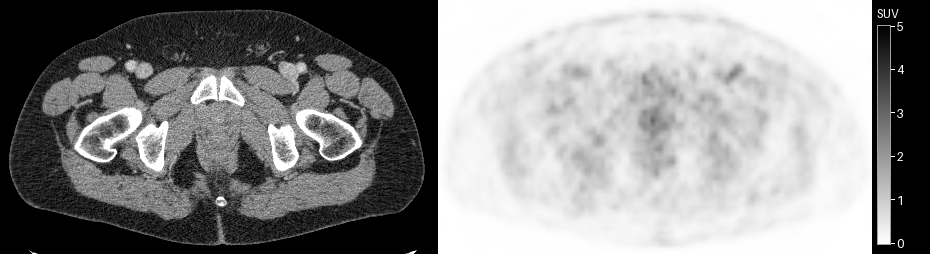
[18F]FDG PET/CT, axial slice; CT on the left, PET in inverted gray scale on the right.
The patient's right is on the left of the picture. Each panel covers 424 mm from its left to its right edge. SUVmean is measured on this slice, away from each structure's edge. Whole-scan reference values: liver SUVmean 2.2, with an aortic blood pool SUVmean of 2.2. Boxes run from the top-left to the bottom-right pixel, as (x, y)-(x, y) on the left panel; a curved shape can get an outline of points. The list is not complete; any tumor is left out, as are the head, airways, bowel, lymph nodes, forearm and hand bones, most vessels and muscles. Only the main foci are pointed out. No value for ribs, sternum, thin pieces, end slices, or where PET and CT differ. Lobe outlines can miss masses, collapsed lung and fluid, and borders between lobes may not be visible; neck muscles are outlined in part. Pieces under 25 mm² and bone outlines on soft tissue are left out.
Pelvic level.
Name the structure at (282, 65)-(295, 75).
Left femoral vein.
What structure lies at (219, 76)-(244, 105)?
Left pubic bone, SUVmean 1.7.
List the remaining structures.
Left iliopsoas: (304, 77)-(329, 107); SUVmean 0.9
Right pubic bone: (190, 76)-(215, 104); SUVmean 1.6
Right ischium: (136, 120)-(167, 172); SUVmean 1.2
Right iliopsoas: (104, 74)-(132, 104); SUVmean 0.9
Left femur: (295, 109)-(360, 160); SUVmean 0.6
Coccyx or lowest sacrum: (216, 197)-(226, 205)
Right gluteus maximus: (67, 160)-(190, 218); SUVmean 0.6
Left ischium: (268, 123)-(297, 170); SUVmean 1.3
Right femoral artery: (125, 60)-(135, 70)
Left femoral artery: (298, 63)-(304, 71)
Right femur: (75, 107)-(142, 161); SUVmean 0.7
Right femoral vein: (136, 63)-(152, 76)
Left gluteus maximus: (242, 159)-(372, 218); SUVmean 0.6